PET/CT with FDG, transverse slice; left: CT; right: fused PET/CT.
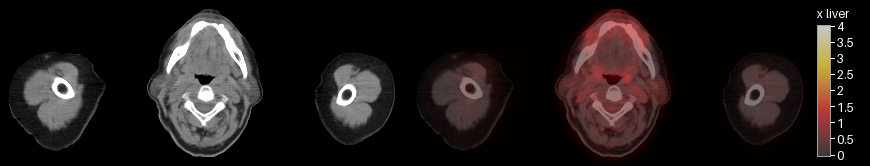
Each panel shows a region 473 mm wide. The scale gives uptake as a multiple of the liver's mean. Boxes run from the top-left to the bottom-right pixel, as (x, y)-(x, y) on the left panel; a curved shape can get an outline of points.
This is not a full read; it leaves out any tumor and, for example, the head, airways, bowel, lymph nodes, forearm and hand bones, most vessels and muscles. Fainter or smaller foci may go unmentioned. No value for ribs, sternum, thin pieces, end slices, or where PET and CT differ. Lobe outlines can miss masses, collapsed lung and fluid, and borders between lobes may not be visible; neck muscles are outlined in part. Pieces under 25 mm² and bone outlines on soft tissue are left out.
Level of the upper cervical spine.
The left humerus is at (337, 84)-(355, 105), about 0.1 x liver. Right humerus (52, 78)-(73, 98): about 0.3 x liver. Cervical vertebra at (198, 86)-(213, 101) and (222, 96)-(226, 101) and outline (186, 102) (191, 102) (194, 108) (202, 114) (210, 112) (218, 103) (222, 103) (223, 108) (203, 125) (185, 106).